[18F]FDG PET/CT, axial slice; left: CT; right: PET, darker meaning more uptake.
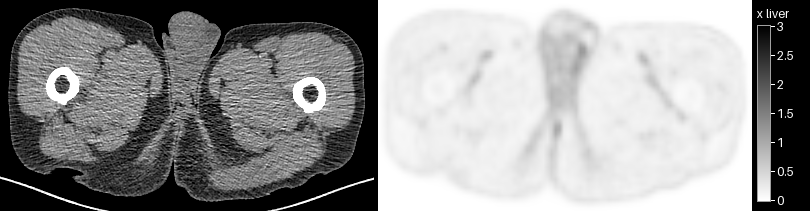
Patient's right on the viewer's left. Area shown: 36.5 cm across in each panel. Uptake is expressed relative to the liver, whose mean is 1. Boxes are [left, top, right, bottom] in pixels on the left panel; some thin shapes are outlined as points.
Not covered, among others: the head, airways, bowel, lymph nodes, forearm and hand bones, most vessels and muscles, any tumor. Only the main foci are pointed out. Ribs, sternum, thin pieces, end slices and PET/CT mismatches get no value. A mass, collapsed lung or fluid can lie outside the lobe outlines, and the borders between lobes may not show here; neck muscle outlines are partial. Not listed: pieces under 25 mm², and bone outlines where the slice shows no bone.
Upper thighs.
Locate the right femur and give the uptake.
At [46, 66, 79, 104]; about 0.1 x liver.
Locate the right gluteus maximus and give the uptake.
At [44, 125, 89, 158]; about 0.2 x liver.
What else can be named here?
Left gluteus maximus: [230, 130, 320, 181]; about 0.2 x liver
Left femur: [292, 76, 325, 112]; about 0.1 x liver